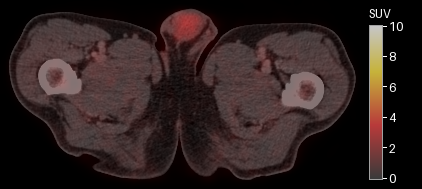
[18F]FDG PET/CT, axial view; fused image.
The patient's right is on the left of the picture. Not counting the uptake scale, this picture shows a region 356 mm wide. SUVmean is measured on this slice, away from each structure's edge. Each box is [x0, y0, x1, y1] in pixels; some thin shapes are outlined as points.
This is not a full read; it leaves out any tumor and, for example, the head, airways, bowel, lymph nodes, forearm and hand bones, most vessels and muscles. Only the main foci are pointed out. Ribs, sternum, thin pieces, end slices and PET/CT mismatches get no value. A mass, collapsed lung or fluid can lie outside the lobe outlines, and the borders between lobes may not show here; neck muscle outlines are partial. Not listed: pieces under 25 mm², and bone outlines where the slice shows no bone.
Upper thighs.
Left gluteus maximus [228, 117, 303, 165]: mean SUV 0.5. Right gluteus maximus, [64, 109, 126, 151], mean SUV 0.5. Left femur, [281, 71, 323, 108], mean SUV 0.8. Right femur, [38, 58, 81, 94], mean SUV 0.8.